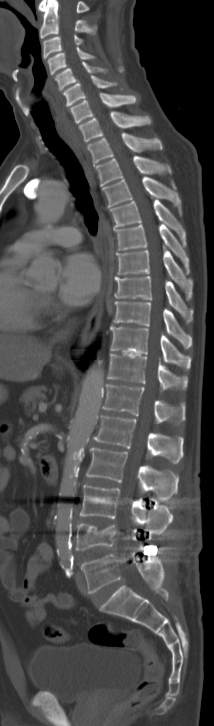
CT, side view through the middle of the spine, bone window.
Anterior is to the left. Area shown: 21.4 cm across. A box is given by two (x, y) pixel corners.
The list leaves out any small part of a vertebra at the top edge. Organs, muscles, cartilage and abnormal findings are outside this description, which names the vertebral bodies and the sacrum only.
The vertebral bodies shown are:
C2: (40, 0)-(59, 37) (cut by the top edge)
C3: (43, 38)-(61, 54)
C4: (49, 55)-(64, 71)
C5: (56, 71)-(73, 85)
C6: (64, 86)-(82, 102)
C7: (71, 103)-(90, 120)
T1: (81, 119)-(101, 138)
T2: (89, 140)-(111, 160)
T3: (99, 160)-(120, 181)
T4: (106, 182)-(129, 205)
T5: (112, 202)-(139, 225)
T6: (117, 227)-(146, 249)
T7: (118, 251)-(149, 273)
T8: (117, 278)-(150, 298)
T9: (115, 302)-(149, 324)
T10: (112, 328)-(148, 352)
T11: (109, 355)-(146, 381)
T12: (105, 385)-(141, 414)
L1: (98, 416)-(134, 445)
L2: (87, 449)-(126, 480)
L3: (82, 487)-(118, 517)
L4: (76, 524)-(114, 550)
L5: (82, 554)-(119, 592)
Sacrum and coccyx: (99, 584)-(187, 714)